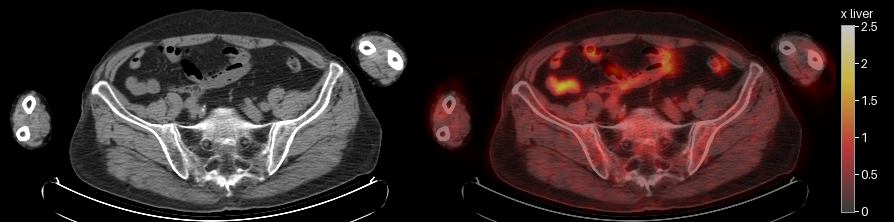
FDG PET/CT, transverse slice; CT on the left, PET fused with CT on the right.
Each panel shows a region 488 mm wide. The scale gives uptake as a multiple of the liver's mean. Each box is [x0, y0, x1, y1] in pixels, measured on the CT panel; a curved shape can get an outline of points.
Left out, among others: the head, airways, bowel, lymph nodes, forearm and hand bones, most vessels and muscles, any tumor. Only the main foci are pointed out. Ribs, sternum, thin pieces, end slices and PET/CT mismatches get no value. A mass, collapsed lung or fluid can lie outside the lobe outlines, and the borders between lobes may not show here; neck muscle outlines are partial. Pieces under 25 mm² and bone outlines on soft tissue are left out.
Pelvis.
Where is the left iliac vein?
At [243, 104, 262, 120].
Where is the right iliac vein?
At [189, 103, 199, 115].
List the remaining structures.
Right gluteus minimus: [112, 113, 136, 127]
Right iliopsoas: [117, 94, 182, 122]; mean uptake 0.5 times the liver's
Left ilium: outline 332,63 341,67 342,72 333,84 326,106 294,133 284,158 276,170 269,173 267,156 275,123 296,119 314,105 327,81; mean uptake 0.6 times the liver's
Left deep back muscles: [241, 180, 253, 191]
Left iliac artery: [259, 102, 268, 110]
Right gluteus maximus: [105, 148, 193, 199]; mean uptake 0.4 times the liver's
Sacrum: [175, 109, 273, 190]; mean uptake 0.5 times the liver's
Left gluteus minimus: [309, 99, 332, 125]
Left gluteus maximus: outline 337,138 343,141 343,149 335,164 287,189 272,194 265,192 264,186 269,181 321,144; mean uptake 0.3 times the liver's
Right gluteus medius: [94, 105, 160, 157]; mean uptake 0.3 times the liver's
Left gluteus medius: outline 345,84 353,91 356,101 356,113 350,126 341,132 326,135 300,152 291,154 290,149 295,139 333,109; mean uptake 0.4 times the liver's
Right iliac artery: [185, 95, 197, 106]
Left iliopsoas: [266, 74, 326, 118]; mean uptake 0.3 times the liver's
Right deep back muscles: [199, 180, 220, 195]
Right ilium: outline 100,81 107,83 129,113 151,124 174,126 177,141 187,160 186,177 181,177 172,168 162,145 151,131 121,117 98,95 92,93 93,87; mean uptake 0.6 times the liver's